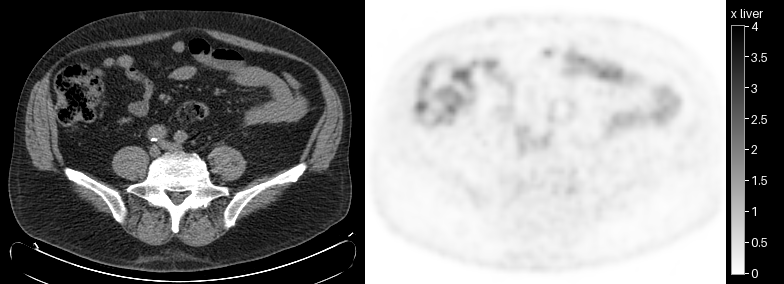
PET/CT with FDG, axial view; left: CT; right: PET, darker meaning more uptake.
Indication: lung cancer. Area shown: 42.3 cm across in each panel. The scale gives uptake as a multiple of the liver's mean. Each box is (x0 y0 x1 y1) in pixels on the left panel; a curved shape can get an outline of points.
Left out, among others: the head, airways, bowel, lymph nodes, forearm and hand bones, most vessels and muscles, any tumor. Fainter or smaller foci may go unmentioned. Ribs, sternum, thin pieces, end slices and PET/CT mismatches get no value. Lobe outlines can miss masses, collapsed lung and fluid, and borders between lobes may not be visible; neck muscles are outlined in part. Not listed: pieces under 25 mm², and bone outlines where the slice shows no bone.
Level of the iliac crests.
Left common iliac artery at (174 131 186 143). Right common iliac artery, (148 125 165 140), mean uptake 0.9 times the liver's. Left common iliac vein at (161 141 180 150). The right common iliac vein is at (149 145 159 157). The left deep back muscles are at (182 213 221 244), mean uptake 0.3 times the liver's. Right deep back muscles (129 204 169 242): mean uptake 0.3 times the liver's. Left gluteus medius at (242 192 279 215). Right gluteus medius at (70 186 107 213). Left psoas (209 147 243 179): mean uptake 0.3 times the liver's. The right psoas is at (113 147 148 178), mean uptake 0.2 times the liver's. The left ilium is at outline 299,165 303,165 304,169 294,181 277,184 257,193 241,208 234,223 226,226 225,211 237,194 270,181, mean uptake 0.4 times the liver's. Right ilium outline 66,169 81,173 117,193 124,207 122,220 118,221 114,217 100,195 70,179: mean uptake 0.4 times the liver's. The vertebra is at (127 158 227 231), mean uptake 0.5 times the liver's.